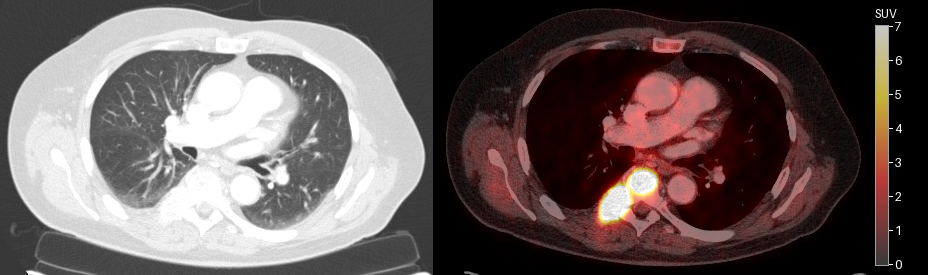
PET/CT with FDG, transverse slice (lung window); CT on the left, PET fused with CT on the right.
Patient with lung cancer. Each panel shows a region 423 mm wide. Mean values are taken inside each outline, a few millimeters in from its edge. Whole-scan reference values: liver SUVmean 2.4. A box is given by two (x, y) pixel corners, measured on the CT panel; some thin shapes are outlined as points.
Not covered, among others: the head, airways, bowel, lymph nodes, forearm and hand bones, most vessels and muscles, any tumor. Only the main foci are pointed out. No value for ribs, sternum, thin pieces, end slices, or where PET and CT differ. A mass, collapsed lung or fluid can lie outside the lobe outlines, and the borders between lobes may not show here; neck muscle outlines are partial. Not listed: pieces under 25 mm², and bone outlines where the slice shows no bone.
Chest.
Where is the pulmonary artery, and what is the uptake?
Outline (252, 80) (263, 81) (278, 92) (278, 102) (272, 108) (240, 133) (215, 145) (199, 146) (179, 139) (176, 132) (181, 127) (202, 124) (229, 114) (243, 97) (246, 84) and (279, 174)-(286, 182); SUVmean 1.7, below the liver.
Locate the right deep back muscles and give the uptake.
At (156, 221)-(197, 245); SUVmean 1.1.
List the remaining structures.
Aorta: (201, 75)-(238, 110) and (230, 175)-(258, 203); SUVmean 1.5, below the liver
Left deep back muscles: (207, 226)-(249, 248); SUVmean 1.0
Right ribs: (86, 72)-(106, 105) and (81, 138)-(91, 174) and (104, 197)-(126, 219)
Left lower lobe: (241, 172)-(342, 230); SUVmean 0.6, well below the liver
Left ribs: (304, 52)-(340, 82) and (349, 111)-(359, 140) and (335, 167)-(351, 197) and outline (225, 201) (247, 223) (263, 231) (294, 232) (294, 236) (285, 240) (270, 240) (246, 235) (222, 211) (221, 206)
Left scapula: outline (370, 169) (373, 170) (373, 175) (366, 188) (344, 213) (337, 216) (337, 213) (354, 194) (358, 183)
Sternum: (216, 37)-(249, 52)
Right upper lobe: (90, 51)-(234, 143); SUVmean 0.4, well below the liver
Vertebrae (parts of two levels): (189, 172)-(223, 207) and (184, 209)-(197, 217) and (210, 211)-(222, 219) and (184, 212)-(220, 234) and (229, 226)-(235, 231); overlapped by the focus
Right lower lobe: (90, 131)-(195, 208); SUVmean 0.5, well below the liver
Left upper lobe: (247, 54)-(351, 174); SUVmean 0.5, well below the liver
Right scapula: outline (54, 149) (60, 151) (69, 168) (70, 181) (74, 190) (82, 202) (97, 215) (97, 218) (74, 195) (66, 170) (52, 159) (51, 151)
Increased uptake at the edge of the spine covers (161, 167)-(221, 225) (peak above SUV 7, the top of the scale).